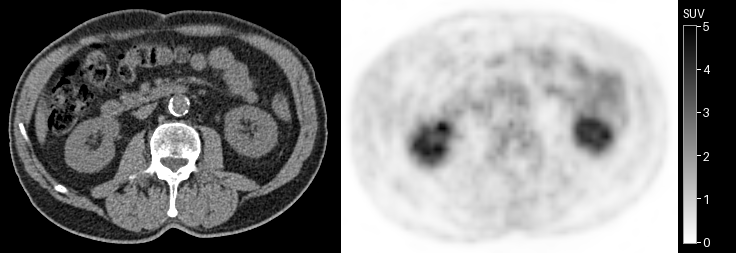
FDG PET/CT, axial view; CT on the left, PET in inverted gray scale on the right.
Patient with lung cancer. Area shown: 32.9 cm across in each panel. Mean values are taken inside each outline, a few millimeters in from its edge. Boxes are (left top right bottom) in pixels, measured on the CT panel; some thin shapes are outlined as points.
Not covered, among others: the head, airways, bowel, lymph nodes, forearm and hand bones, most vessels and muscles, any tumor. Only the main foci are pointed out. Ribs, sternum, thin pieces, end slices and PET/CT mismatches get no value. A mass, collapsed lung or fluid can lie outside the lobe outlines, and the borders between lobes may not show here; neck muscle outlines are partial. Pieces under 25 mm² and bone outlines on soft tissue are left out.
The slice passes through the abdomen.
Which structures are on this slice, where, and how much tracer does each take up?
[{"structure": "left kidney", "location": "(225 105 276 156)", "uptake": "SUVmean 2.8"}, {"structure": "right kidney", "location": "(65 117 118 172)", "uptake": "SUVmean 3.0"}, {"structure": "liver", "location": "(36 105 47 143)"}, {"structure": "pancreas", "location": "(122 91 144 104)"}, {"structure": "aorta", "location": "(168 94 188 115)", "uptake": "SUVmean 1.8"}, {"structure": "inferior vena cava", "location": "(134 104 153 118)"}, {"structure": "left deep back muscles", "location": "(179 179 235 224)", "uptake": "SUVmean 0.8"}, {"structure": "right deep back muscles", "location": "(108 182 167 227)", "uptake": "SUVmean 0.7"}, {"structure": "left psoas", "location": "(202 128 221 167)", "uptake": "SUVmean 0.7"}, {"structure": "right psoas", "location": "(120 134 144 172)", "uptake": "SUVmean 0.7"}, {"structure": "vertebra", "location": "(146 124 199 215)", "uptake": "SUVmean 1.6"}, {"structure": "right ribs", "location": "(20 124 25 136) and (56 185 65 190)"}]
On PET there is increased uptake at (241 123 257 127) and (260 131 267 138), in or next to the left kidney (highest among them: peak SUV 4.5 in this picture). On PET there is increased uptake at (74 137 101 155) and (96 124 106 131), in or next to the right kidney (highest among them: peak SUV 4.9 in this picture).